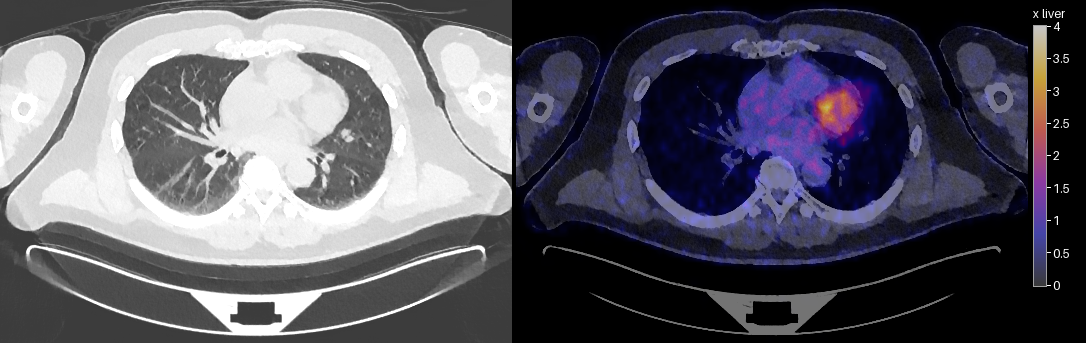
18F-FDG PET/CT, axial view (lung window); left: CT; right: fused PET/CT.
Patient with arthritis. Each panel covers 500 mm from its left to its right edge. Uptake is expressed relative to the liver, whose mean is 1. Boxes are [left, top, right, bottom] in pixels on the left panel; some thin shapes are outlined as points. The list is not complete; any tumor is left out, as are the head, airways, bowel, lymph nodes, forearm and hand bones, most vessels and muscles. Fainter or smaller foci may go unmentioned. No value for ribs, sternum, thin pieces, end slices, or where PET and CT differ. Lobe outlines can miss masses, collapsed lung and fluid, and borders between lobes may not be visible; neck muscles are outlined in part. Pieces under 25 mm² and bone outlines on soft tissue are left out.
The slice passes through the chest.
[{"structure": "lower lobe of the left lung", "location": "[293, 146, 384, 209]", "uptake": "about 0.3 x liver"}, {"structure": "lower lobe of the right lung", "location": "[132, 147, 252, 216]", "uptake": "about 0.3 x liver"}, {"structure": "middle lobe of the right lung", "location": "[121, 54, 232, 160]", "uptake": "about 0.2 x liver"}, {"structure": "upper lobe of the left lung", "location": "[298, 52, 392, 168]", "uptake": "about 0.3 x liver"}, {"structure": "upper lobe of the right lung", "location": "[196, 54, 248, 77]"}, {"structure": "heart muscle", "location": "[300, 87, 345, 132]", "uptake": "about 2.3 x liver"}, {"structure": "left atrium", "location": "[235, 119, 297, 151]", "uptake": "about 0.9 x liver"}, {"structure": "right atrium", "location": "[221, 81, 237, 112]"}, {"structure": "right ventricle", "location": "[264, 61, 313, 97]", "uptake": "about 1.0 x liver"}, {"structure": "aorta", "location": "[235, 81, 275, 117] and [287, 158, 314, 186]", "uptake": "about 1.0 x liver"}, {"structure": "left paraspinal muscles", "location": "[268, 212, 311, 238]", "uptake": "about 0.3 x liver"}, {"structure": "right paraspinal muscles", "location": "[220, 212, 259, 240]", "uptake": "about 0.4 x liver"}, {"structure": "left humerus", "location": "[470, 81, 498, 113]", "uptake": "about 0.2 x liver"}, {"structure": "right humerus", "location": "[10, 92, 37, 122]", "uptake": "about 0.2 x liver"}, {"structure": "sternum", "location": "[240, 41, 267, 56]"}, {"structure": "vertebrae (parts of two levels)", "location": "[244, 158, 280, 182] and [232, 190, 261, 217] and [267, 190, 281, 205] and [284, 203, 297, 217] and [258, 206, 274, 223]"}, {"structure": "right ribs", "location": "[147, 50, 180, 64] and [118, 76, 133, 100] and [112, 121, 122, 151] and outline 131,179 166,209 188,218 209,215 220,209 240,190 241,180 248,190 224,219 210,225 180,226 144,205 132,189"}, {"structure": "left ribs", "location": "[340, 50, 368, 68] and [381, 84, 396, 108] and [394, 125, 404, 155] and outline 385,179 384,191 373,205 348,221 304,217 279,191 283,182 306,204 326,212 339,212 356,206"}]